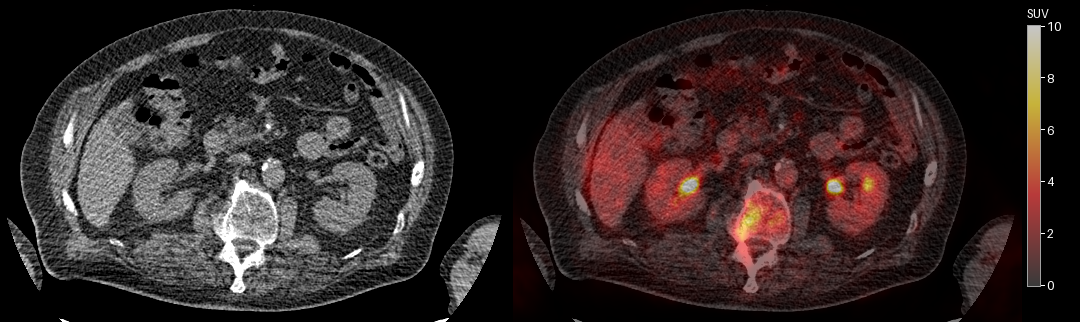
18F-FDG PET/CT, transverse slice; CT on the left, PET fused with CT on the right.
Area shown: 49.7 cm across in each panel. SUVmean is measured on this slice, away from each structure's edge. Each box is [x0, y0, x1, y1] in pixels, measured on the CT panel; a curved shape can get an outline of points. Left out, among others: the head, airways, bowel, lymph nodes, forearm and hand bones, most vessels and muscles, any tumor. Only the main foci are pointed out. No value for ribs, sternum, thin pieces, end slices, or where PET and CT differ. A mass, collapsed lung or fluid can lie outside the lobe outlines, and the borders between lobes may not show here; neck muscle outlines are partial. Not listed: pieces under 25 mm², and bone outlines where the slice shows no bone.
Abdomen.
The gallbladder is at [109, 109, 138, 144], SUVmean about 1.6. Left kidney [313, 161, 375, 231]: SUVmean about 2.7. Right kidney, [133, 158, 192, 220], SUVmean about 2.5. Liver, [76, 114, 134, 227] and [116, 100, 132, 110], SUVmean about 2.2. Pancreas, [227, 118, 254, 142], SUVmean about 1.3. Aorta [262, 158, 285, 187]: SUVmean about 1.8. Inferior vena cava: [230, 152, 249, 164]. Left deep back muscles [249, 257, 326, 294]: SUVmean about 0.7. Right deep back muscles, [142, 252, 228, 285], SUVmean about 0.6. The left psoas is at [281, 198, 294, 237], SUVmean about 0.5. The right psoas is at [193, 197, 212, 236], SUVmean about 0.7. Vertebrae (parts of two levels) [216, 180, 276, 264] and outline 230,253 233,253 240,266 250,256 258,259 258,265 242,269 241,282 244,288 241,292 233,292 230,288 236,279 233,266 225,259: SUVmean about 2.1 away from the foci. The right ribs are at [64, 123, 71, 144] and [64, 192, 75, 213] and [110, 238, 121, 245]. Left ribs: [412, 160, 423, 184] and [395, 211, 403, 231] and [344, 249, 360, 257].
On PET there is increased uptake at [313, 178, 331, 196] and [349, 174, 362, 192], in or next to the left kidney (highest among them: peak over SUV 10, where the scale ends). On PET there is increased uptake at [160, 174, 186, 206], in or next to the right kidney (peak over SUV 10, where the scale ends).
There is a focus of increased uptake in the spine (peak SUV 8.0 in this picture), at [222, 200, 254, 241]. A focus of increased uptake lies in the spine, at [254, 212, 270, 227]; peak SUV 5.3 in this picture.